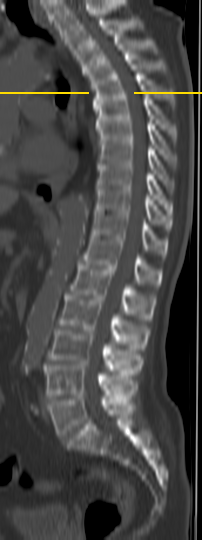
Sagittal CT along the spine; the yellow line, broken over the vertebra, marks the level of the next picture.
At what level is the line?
The line crosses the T5 vertebral body.
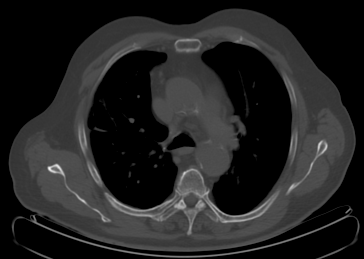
Transverse CT slice, bone window.
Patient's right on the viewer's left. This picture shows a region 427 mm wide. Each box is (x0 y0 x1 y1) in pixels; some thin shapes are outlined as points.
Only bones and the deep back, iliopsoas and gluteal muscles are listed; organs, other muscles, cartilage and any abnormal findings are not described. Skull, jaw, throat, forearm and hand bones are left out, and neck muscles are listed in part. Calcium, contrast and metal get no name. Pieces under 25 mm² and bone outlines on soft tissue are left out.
| Structure | Location |
|---|---|
| T5 vertebra | (178 169 205 197) and (180 207 203 234) |
| part of T6 | (159 198 185 220) and (207 212 217 221) and (195 200 204 208) |
| left 3rd rib | (240 40 257 47) |
| left 4th rib | (283 74 295 105) |
| left 5th rib | (289 133 296 163) |
| left 6th rib | outline 278,190 264,212 243,221 220,221 204,200 208,192 209,200 223,213 242,215 260,207 |
| right 3rd rib | (97 46 134 82) |
| right 4th rib | (79 125 86 154) |
| right 5th rib | (88 164 101 186) |
| right 6th rib | outline 176,191 176,201 156,218 125,213 116,208 106,194 129,208 145,210 172,199 |
| sternum | (175 38 201 52) |
| left scapula | outline 321,140 324,140 327,144 325,151 316,158 303,180 287,193 289,187 302,179 307,173 315,157 317,145 |
| right scapula | outline 56,163 64,172 65,180 69,188 91,207 98,210 108,218 108,221 102,220 101,216 95,210 81,201 70,191 60,174 53,173 48,170 47,168 50,165 |
| left deep back muscles | (195 214 223 232) |
| right deep back muscles | (155 214 186 232) |